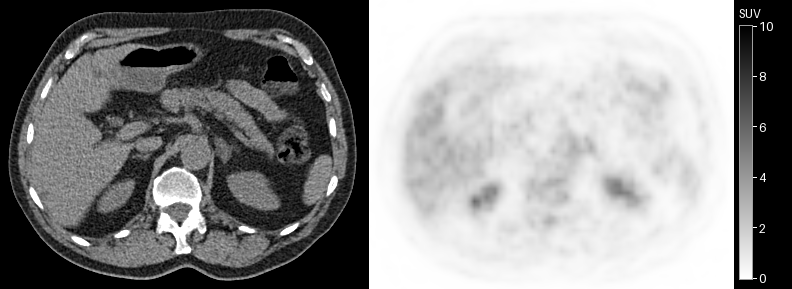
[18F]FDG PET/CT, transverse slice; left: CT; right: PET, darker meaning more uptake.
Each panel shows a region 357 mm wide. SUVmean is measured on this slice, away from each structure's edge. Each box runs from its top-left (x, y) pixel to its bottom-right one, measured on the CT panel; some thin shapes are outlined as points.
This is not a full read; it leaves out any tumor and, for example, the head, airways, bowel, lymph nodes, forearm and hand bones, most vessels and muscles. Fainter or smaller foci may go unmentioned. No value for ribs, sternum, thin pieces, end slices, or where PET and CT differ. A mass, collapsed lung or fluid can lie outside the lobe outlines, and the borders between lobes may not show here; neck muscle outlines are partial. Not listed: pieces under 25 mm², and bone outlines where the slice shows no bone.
The slice passes through the abdomen.
[{"structure": "left adrenal", "location": "(215, 138) to (232, 163)"}, {"structure": "right adrenal", "location": "(132, 153) to (149, 160)"}, {"structure": "left kidney", "location": "(227, 171) to (277, 209)", "uptake": "mean SUV 3.6"}, {"structure": "right kidney", "location": "(100, 181) to (134, 212)", "uptake": "mean SUV 4.3"}, {"structure": "liver", "location": "(30, 44) to (146, 227)", "uptake": "mean SUV 2.2"}, {"structure": "pancreas", "location": "outline (181, 87) (211, 87) (236, 99) (268, 139) (274, 150) (272, 157) (255, 147) (249, 136) (225, 115) (217, 115) (214, 110) (197, 104) (181, 106) (177, 110) (164, 106) (161, 100) (164, 91)", "uptake": "mean SUV 1.0"}, {"structure": "spleen", "location": "(301, 155) to (331, 204)", "uptake": "mean SUV 1.3"}, {"structure": "stomach with its contents", "location": "(113, 42) to (203, 92)", "uptake": "mean SUV 0.7"}, {"structure": "aorta", "location": "(180, 139) to (211, 169)", "uptake": "mean SUV 2.1"}, {"structure": "IVC", "location": "(135, 136) to (162, 150)", "uptake": "mean SUV 1.4"}, {"structure": "portal or splenic vein", "location": "(116, 122) to (146, 140) and (232, 128) to (254, 147)", "uptake": "mean SUV 1.4"}, {"structure": "left paraspinal muscles", "location": "(193, 227) to (262, 263)", "uptake": "mean SUV 0.7"}, {"structure": "right paraspinal muscles", "location": "(98, 232) to (172, 263)", "uptake": "mean SUV 0.8"}, {"structure": "vertebrae (parts of two levels)", "location": "(153, 168) to (205, 232) and (158, 213) to (168, 231) and (164, 218) to (196, 254)", "uptake": "mean SUV 2.2"}, {"structure": "right ribs", "location": "(41, 80) to (51, 98) and (27, 124) to (32, 142) and (30, 188) to (41, 207) and (116, 231) to (129, 237) and (73, 237) to (88, 245)"}, {"structure": "left ribs", "location": "(321, 85) to (329, 100) and (330, 119) to (335, 136) and (327, 177) to (336, 194) and (281, 224) to (296, 234) and (240, 227) to (254, 232)"}]
Increased uptake in or close to the left kidney lies at (240, 180) to (262, 196); SUV up to 5.2 here. Increased uptake in or close to the right kidney lies at (102, 197) to (112, 206) and (114, 187) to (127, 200); highest among them: SUV up to 5.8 here.